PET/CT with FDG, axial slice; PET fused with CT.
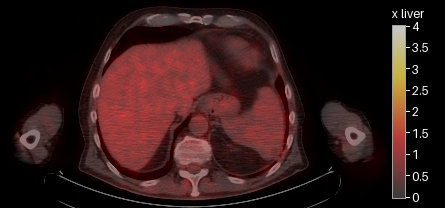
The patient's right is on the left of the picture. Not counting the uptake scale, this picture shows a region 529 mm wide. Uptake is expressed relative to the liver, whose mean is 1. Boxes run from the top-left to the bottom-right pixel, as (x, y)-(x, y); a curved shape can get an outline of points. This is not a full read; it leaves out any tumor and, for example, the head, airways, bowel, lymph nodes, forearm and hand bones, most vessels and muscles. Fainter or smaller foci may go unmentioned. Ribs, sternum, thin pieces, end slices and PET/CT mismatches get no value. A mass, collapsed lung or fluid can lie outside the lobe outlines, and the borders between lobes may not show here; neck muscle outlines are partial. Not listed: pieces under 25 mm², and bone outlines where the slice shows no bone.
Level of the lung bases and upper abdomen.
Structures:
- Liver: (98, 41)-(210, 168); mean uptake on this slice 1.0 times the whole liver's mean
- Left lower lobe: (276, 77)-(286, 106) and (285, 127)-(288, 135)
- Right lower lobe: outline (102, 145) (109, 157) (120, 168) (136, 173) (156, 171) (164, 168) (171, 158) (172, 161) (168, 170) (161, 176) (151, 179) (134, 178) (121, 172) (111, 162) and (175, 120)-(188, 135)
- Right middle lobe: outline (165, 26) (179, 27) (188, 32) (161, 41) (132, 43) (107, 65) (112, 50) (126, 32) (134, 27); mean uptake 0.2 times the liver's
- Spleen: (222, 88)-(283, 159); mean uptake 0.8 times the liver's
- Stomach: (202, 93)-(238, 119) and (217, 73)-(224, 82); mean uptake 0.8 times the liver's
- Myocardium: (242, 48)-(258, 64)
- Right ventricle: (231, 41)-(243, 49)
- Aorta: (189, 115)-(208, 135); mean uptake 0.7 times the liver's
- Inferior vena cava: (174, 107)-(178, 111)
- Left deep back muscles: (199, 176)-(235, 193); mean uptake 0.4 times the liver's
- Right deep back muscles: (157, 179)-(190, 193); mean uptake 0.6 times the liver's
- Left humerus: (345, 127)-(364, 145); mean uptake 0.3 times the liver's
- Right humerus: (20, 129)-(39, 148); mean uptake 0.2 times the liver's
- Sternum: (185, 16)-(206, 23)
- Vertebrae (parts of two levels): (175, 137)-(208, 161) and outline (202, 171) (207, 172) (197, 181) (196, 190) (198, 194) (192, 195) (192, 183) (179, 173) (195, 175)
- Right ribs: (104, 48)-(110, 63) and (93, 84)-(98, 97) and (91, 111)-(96, 122) and (94, 134)-(99, 147) and (107, 162)-(120, 176) and (140, 180)-(157, 185)
- Left ribs: (270, 46)-(277, 62) and (285, 85)-(290, 99) and (289, 112)-(294, 123) and (287, 135)-(292, 148) and (267, 163)-(280, 175) and (228, 178)-(244, 183)